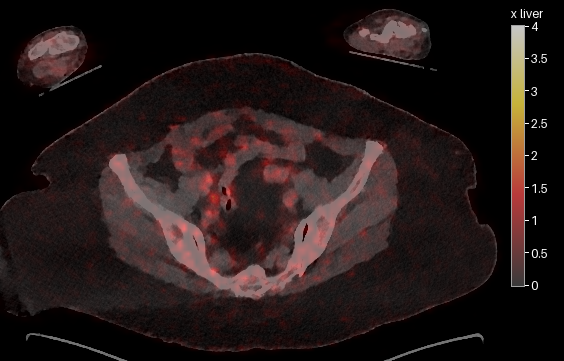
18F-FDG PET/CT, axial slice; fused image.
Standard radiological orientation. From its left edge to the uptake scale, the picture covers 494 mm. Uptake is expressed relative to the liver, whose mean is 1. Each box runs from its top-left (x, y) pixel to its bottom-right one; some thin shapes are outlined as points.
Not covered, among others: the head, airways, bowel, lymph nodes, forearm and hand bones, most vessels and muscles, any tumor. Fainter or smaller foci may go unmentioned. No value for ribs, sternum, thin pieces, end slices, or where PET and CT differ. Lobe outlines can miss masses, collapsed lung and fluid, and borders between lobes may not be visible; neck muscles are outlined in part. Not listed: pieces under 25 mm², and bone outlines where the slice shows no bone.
The slice passes through the pelvis.
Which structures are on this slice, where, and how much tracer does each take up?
The right iliac artery is at (193, 172) to (201, 180). Left iliac vein: (283, 190) to (297, 207). Right iliac vein: (201, 183) to (208, 195). Left gluteus maximus outline (378, 225) (387, 226) (387, 238) (376, 252) (310, 286) (295, 286) (298, 280) (329, 257) (362, 239): about 0.2 x liver. Right gluteus maximus, outline (112, 231) (122, 234) (144, 253) (161, 262) (199, 277) (207, 282) (208, 289) (203, 292) (188, 289) (127, 261) (109, 242), about 0.2 x liver. Left gluteus medius, outline (386, 162) (390, 163) (394, 173) (394, 199) (390, 210) (332, 247) (337, 226) (371, 190) (375, 174), about 0.2 x liver. Right gluteus medius, (100, 186) to (168, 253), about 0.2 x liver. Left gluteus minimus: (352, 174) to (374, 202). The right gluteus minimus is at (114, 180) to (143, 212). The left iliopsoas muscle is at (292, 154) to (364, 207), about 0.2 x liver. The right iliopsoas muscle is at (135, 176) to (207, 213), about 0.1 x liver. Left iliac bone outline (367, 141) (377, 141) (383, 148) (370, 165) (366, 183) (338, 212) (323, 252) (302, 272) (302, 241) (307, 232) (305, 219) (318, 208) (331, 204) (355, 180) (365, 157): about 0.5 x liver. Right iliac bone outline (118, 153) (125, 155) (132, 178) (150, 201) (188, 222) (197, 248) (197, 269) (173, 257) (158, 219) (127, 194) (120, 176) (109, 164): about 0.5 x liver. Sacrum, outline (301, 224) (304, 225) (301, 232) (301, 275) (293, 275) (283, 287) (270, 287) (260, 297) (236, 297) (232, 290) (219, 289) (198, 272) (198, 247) (192, 228) (200, 232) (203, 260) (213, 275) (229, 279) (250, 267) (258, 267) (267, 278) (277, 278) (287, 270) (295, 255) (296, 230), about 0.5 x liver.